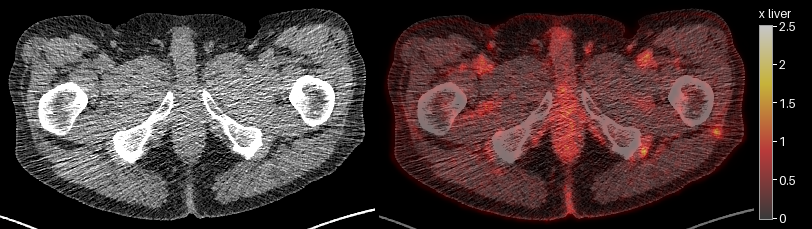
[18F]FDG PET/CT, transverse slice; left: CT; right: fused PET/CT.
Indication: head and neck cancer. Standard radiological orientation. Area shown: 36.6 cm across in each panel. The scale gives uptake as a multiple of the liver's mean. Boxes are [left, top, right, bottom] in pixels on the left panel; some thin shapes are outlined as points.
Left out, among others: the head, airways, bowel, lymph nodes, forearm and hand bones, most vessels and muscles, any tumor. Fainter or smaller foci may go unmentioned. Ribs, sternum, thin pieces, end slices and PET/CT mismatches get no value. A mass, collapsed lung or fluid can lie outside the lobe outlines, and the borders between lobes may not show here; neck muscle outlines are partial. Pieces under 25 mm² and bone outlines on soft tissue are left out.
Pelvic level.
Structures:
- Left gluteus maximus: [216, 132, 336, 201]; mean uptake 0.3 times the liver's
- Right gluteus maximus: [37, 142, 165, 204]; mean uptake 0.3 times the liver's
- Left iliopsoas: [282, 66, 299, 81]; mean uptake 0.3 times the liver's
- Right iliopsoas: [72, 69, 94, 88]; mean uptake 0.3 times the liver's
- Left inferior pubic (ischiopubic) ramus and ischium: outline 203,90 230,119 260,131 261,143 251,157 237,152 215,123 203,103; mean uptake 0.3 times the liver's
- Right inferior pubic (ischiopubic) ramus and ischium: outline 169,92 173,98 171,107 154,127 142,153 134,161 124,160 114,147 114,136 146,121; mean uptake 0.3 times the liver's
- Left femur: [288, 75, 334, 126]; mean uptake 0.3 times the liver's
- Right femur: [38, 82, 87, 135]; mean uptake 0.3 times the liver's